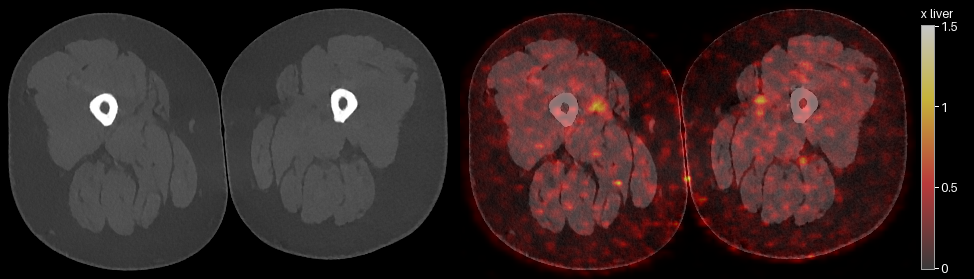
PET/CT with FDG, axial slice (bone window); CT on the left, PET fused with CT on the right.
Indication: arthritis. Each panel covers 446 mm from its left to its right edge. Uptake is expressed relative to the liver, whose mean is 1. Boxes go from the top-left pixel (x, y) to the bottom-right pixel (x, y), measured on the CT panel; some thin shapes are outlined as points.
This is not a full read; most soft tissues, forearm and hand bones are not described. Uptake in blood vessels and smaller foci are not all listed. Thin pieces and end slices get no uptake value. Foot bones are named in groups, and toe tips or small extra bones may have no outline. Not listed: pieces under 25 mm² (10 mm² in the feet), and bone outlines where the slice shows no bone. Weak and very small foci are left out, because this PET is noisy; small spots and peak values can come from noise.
The slice passes through the thighs.
Structures:
Left femur: (330, 87) to (357, 121); mean uptake 0.2 times the liver's
Right femur: (89, 92) to (118, 126); mean uptake 0.2 times the liver's